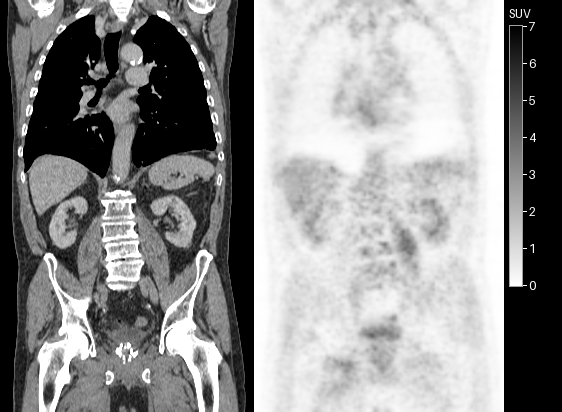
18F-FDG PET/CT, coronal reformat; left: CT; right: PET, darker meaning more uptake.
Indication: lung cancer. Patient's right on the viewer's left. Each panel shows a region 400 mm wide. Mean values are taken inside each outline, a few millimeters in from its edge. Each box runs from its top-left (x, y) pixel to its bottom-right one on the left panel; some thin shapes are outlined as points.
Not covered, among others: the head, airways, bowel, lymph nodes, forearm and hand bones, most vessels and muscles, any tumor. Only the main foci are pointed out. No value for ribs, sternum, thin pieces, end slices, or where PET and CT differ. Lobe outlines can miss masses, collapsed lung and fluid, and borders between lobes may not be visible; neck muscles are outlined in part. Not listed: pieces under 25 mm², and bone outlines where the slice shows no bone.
The plane lies in the middle of the trunk.
Urinary bladder, (108, 328) to (145, 342), peak SUV 4.3 in this picture. The left kidney is at (150, 195) to (195, 246), SUVmean 2.2. The right kidney is at (49, 195) to (86, 248), SUVmean 2.1. Liver (28, 155) to (86, 214): SUVmean 1.9. Left lower lobe (131, 97) to (214, 166): SUVmean 0.3. Right lower lobe (23, 110) to (113, 177): SUVmean 0.3. The right middle lobe is at (33, 97) to (79, 111), SUVmean 0.4. Left upper lobe (133, 17) to (205, 106): SUVmean 0.4. Right upper lobe (35, 17) to (100, 100): SUVmean 0.4. Spleen (149, 155) to (214, 188): SUVmean 1.7. Left atrium, (106, 99) to (128, 121), SUVmean 2.1. Aorta, (112, 124) to (135, 179) and (120, 45) to (142, 61), SUVmean 1.3. Right iliac artery at (95, 296) to (97, 299). Left iliac vein, (139, 277) to (157, 302), SUVmean 1.4. Right iliac vein at (99, 283) to (105, 299). The pulmonary artery is at (127, 67) to (148, 85) and (84, 92) to (94, 100), SUVmean 1.6. Left gluteus medius, (205, 264) to (226, 332), SUVmean 1.1. Right gluteus medius (28, 262) to (49, 342): SUVmean 1.0. Left gluteus minimus (194, 287) to (210, 334): SUVmean 0.7. Right gluteus minimus (42, 292) to (61, 338): SUVmean 0.7. Left iliopsoas outline (138, 210) (147, 219) (163, 243) (168, 282) (171, 283) (177, 273) (181, 272) (188, 264) (194, 266) (196, 270) (194, 280) (185, 288) (184, 293) (169, 304) (164, 304) (161, 301) (159, 288) (145, 261) (141, 246) (141, 236) (138, 231) (138, 213) (136, 212): SUVmean 1.8. The right iliopsoas is at (58, 217) to (102, 297), SUVmean 0.8. Left ilium and acetabulum outline (200, 249) (205, 249) (212, 257) (196, 288) (192, 303) (191, 319) (195, 324) (195, 329) (180, 329) (172, 332) (166, 339) (167, 349) (164, 347) (163, 353) (160, 353) (159, 345) (166, 309) (195, 282) (197, 276) (196, 257): SUVmean 0.7. Left inferior pubic (ischiopubic) ramus at (142, 369) to (149, 383). The right ilium and acetabulum are at outline (45, 253) (52, 253) (55, 258) (57, 284) (64, 288) (68, 294) (71, 294) (72, 298) (86, 300) (85, 317) (95, 350) (93, 357) (89, 355) (83, 357) (82, 354) (86, 346) (76, 334) (71, 332) (65, 334) (60, 330) (63, 317) (62, 305) (49, 276) (48, 266) (43, 257), SUVmean 0.7. Right inferior pubic (ischiopubic) ramus at (105, 371) to (113, 383). Sacrum: (109, 283) to (127, 289). Left femur (166, 328) to (220, 411): SUVmean 0.5. Right femur (38, 330) to (87, 411): SUVmean 0.5. Left humerus, (187, 0) to (215, 12), SUVmean 0.4. Right humerus, (28, 0) to (54, 10), SUVmean 0.4. Right scapula: (37, 7) to (52, 18). Vertebrae (parts of 7 levels), (100, 0) to (104, 1) and (109, 0) to (132, 6) and (114, 9) to (128, 20) and (106, 189) to (129, 196) and (101, 199) to (135, 218) and (101, 221) to (137, 241) and (105, 242) to (139, 259) and (106, 260) to (143, 280), SUVmean 1.7. Right ribs: (76, 9) to (88, 18) and (56, 24) to (65, 33) and (47, 41) to (52, 50) and (40, 56) to (44, 63) and (35, 71) to (41, 80) and (30, 88) to (36, 96) and (26, 105) to (31, 115) and (21, 124) to (27, 136) and (18, 146) to (22, 156) and (21, 172) to (23, 181). Left ribs at (157, 11) to (168, 20) and (178, 30) to (185, 35) and (191, 45) to (196, 53) and (199, 62) to (203, 70) and (204, 81) to (209, 89) and (207, 96) to (212, 106) and (211, 112) to (216, 124) and (215, 133) to (220, 143) and (218, 152) to (223, 160) and (217, 174) to (220, 184).
On PET there is increased uptake at (116, 333) to (119, 336), in or next to the urinary bladder (peak SUV 4.3 in this picture).